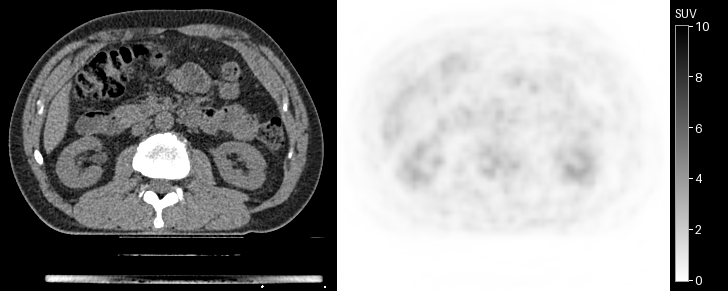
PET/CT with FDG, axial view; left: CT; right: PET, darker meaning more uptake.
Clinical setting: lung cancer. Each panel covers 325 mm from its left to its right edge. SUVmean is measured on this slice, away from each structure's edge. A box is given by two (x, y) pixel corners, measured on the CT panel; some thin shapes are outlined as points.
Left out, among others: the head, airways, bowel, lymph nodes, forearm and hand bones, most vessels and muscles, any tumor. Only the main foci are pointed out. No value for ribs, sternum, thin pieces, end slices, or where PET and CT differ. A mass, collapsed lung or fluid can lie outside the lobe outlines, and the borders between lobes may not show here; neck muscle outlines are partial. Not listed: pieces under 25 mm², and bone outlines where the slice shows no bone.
Abdomen.
Left kidney (215, 142)-(265, 188): SUVmean about 2.0. Right kidney (56, 137)-(101, 187): SUVmean about 1.9. Liver (44, 85)-(69, 151): SUVmean about 1.7. Pancreas, (118, 105)-(146, 119), SUVmean about 1.7. Stomach: (150, 48)-(166, 65). Aorta, (155, 111)-(174, 130), SUVmean about 1.6. The inferior vena cava is at (132, 120)-(148, 134). Left deep back muscles, (167, 197)-(243, 228), SUVmean about 0.8. Right deep back muscles (76, 195)-(152, 227): SUVmean about 0.7. The left psoas is at (193, 151)-(212, 185), SUVmean about 0.8. The right psoas is at (115, 149)-(132, 184), SUVmean about 1.1. Vertebrae (parts of two levels), (133, 134)-(189, 178) and (177, 188)-(184, 199) and outline (147, 191) (155, 194) (159, 200) (171, 193) (178, 199) (161, 208) (159, 218) (162, 224) (159, 227) (154, 226) (157, 211) (150, 202) (143, 199) (143, 194), SUVmean about 1.6. The right rib is at (35, 151)-(41, 162).